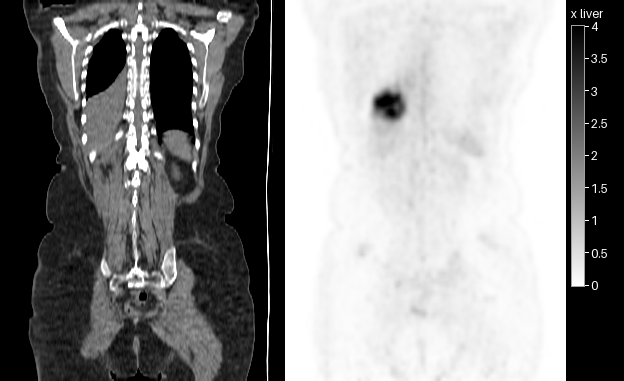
PET/CT with FDG, coronal reformat; left: CT; right: PET, darker meaning more uptake.
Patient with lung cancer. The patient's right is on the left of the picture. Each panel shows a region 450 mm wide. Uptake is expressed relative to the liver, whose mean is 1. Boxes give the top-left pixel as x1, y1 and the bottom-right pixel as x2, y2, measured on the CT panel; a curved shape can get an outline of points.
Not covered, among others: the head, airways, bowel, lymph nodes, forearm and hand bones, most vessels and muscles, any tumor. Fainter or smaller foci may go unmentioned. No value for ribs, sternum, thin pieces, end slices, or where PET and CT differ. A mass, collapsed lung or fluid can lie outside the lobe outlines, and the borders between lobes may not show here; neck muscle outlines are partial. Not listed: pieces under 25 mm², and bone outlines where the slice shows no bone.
The plane lies in the back part of the trunk.
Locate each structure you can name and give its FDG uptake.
| Structure | Location | Uptake |
|---|---|---|
| left kidney | x1=171 y1=162 x2=180 y2=180 | - |
| liver | x1=89 y1=131 x2=106 y2=149 | - |
| left lower lobe | x1=150 y1=34 x2=193 y2=133 | mean uptake 0.3 times the liver's |
| right lower lobe | outline 121,66 123,66 123,80 123,78 121,77 120,80 111,80 110,83 107,84 107,86 103,86 103,84 107,83 110,75 114,75 115,72 118,72 | - |
| right middle lobe | x1=114 y1=81 x2=123 y2=99 and x1=91 y1=119 x2=99 y2=127 | - |
| left upper lobe | x1=161 y1=28 x2=182 y2=43 | - |
| right upper lobe | x1=86 y1=28 x2=126 y2=93 | mean uptake 0.3 times the liver's |
| spleen | x1=162 y1=131 x2=192 y2=161 | mean uptake 0.7 times the liver's |
| left deep back muscles | x1=138 y1=162 x2=172 y2=271 and x1=143 y1=3 x2=158 y2=27 | mean uptake 0.3 times the liver's |
| right deep back muscles | x1=96 y1=162 x2=132 y2=274 and x1=119 y1=6 x2=137 y2=27 | mean uptake 0.3 times the liver's |
| left gluteus maximus | x1=152 y1=262 x2=216 y2=377 | mean uptake 0.2 times the liver's |
| right gluteus maximus | x1=81 y1=275 x2=118 y2=358 | mean uptake 0.3 times the liver's |
| left ilium | x1=162 y1=247 x2=175 y2=283 | mean uptake 0.5 times the liver's |
| right ilium | x1=101 y1=259 x2=109 y2=274 | - |
| sacrum | x1=110 y1=259 x2=163 y2=289 | mean uptake 0.5 times the liver's |
| left scapula | outline 212,28 213,28 213,36 212,37 212,40 210,41 210,43 208,44 208,46 207,47 207,55 206,56 206,61 205,62 205,83 207,84 207,86 208,87 208,93 207,94 206,99 204,103 204,105 199,105 199,103 200,102 201,97 203,96 203,72 204,71 204,66 205,65 205,59 206,58 206,47 205,46 205,44 204,43 202,43 202,41 201,40 195,40 195,37 194,36 192,36 192,31 194,31 194,33 195,34 205,34 206,33 206,31 211,31 212,30 and x1=217 y1=12 x2=230 y2=21 | mean uptake 0.3 times the liver's |
| right scapula | outline 55,19 61,19 72,41 85,41 90,34 88,43 78,43 74,50 74,83 77,99 75,99 73,86 72,44 69,40 65,40 64,34 55,24 | - |
| vertebrae (parts of 17 levels) | x1=138 y1=3 x2=141 y2=8 and x1=138 y1=16 x2=141 y2=24 and x1=121 y1=19 x2=126 y2=27 and x1=151 y1=19 x2=156 y2=27 and x1=132 y1=25 x2=147 y2=33 and x1=128 y1=31 x2=136 y2=40 and x1=142 y1=31 x2=150 y2=40 and x1=132 y1=44 x2=134 y2=55 and x1=143 y1=44 x2=145 y2=55 and x1=130 y1=59 x2=136 y2=71 and x1=141 y1=59 x2=145 y2=71 and x1=130 y1=72 x2=137 y2=86 and x1=140 y1=72 x2=145 y2=83 and x1=130 y1=87 x2=136 y2=99 and x1=140 y1=87 x2=145 y2=99 and x1=130 y1=100 x2=134 y2=108 and x1=141 y1=100 x2=145 y2=108 and x1=128 y1=112 x2=133 y2=121 and x1=143 y1=112 x2=148 y2=121 and x1=126 y1=125 x2=136 y2=146 and x1=142 y1=125 x2=149 y2=143 and x1=124 y1=144 x2=149 y2=168 and x1=124 y1=159 x2=128 y2=171 and x1=144 y1=162 x2=149 y2=174 and x1=131 y1=172 x2=139 y2=186 and x1=132 y1=190 x2=137 y2=205 and x1=132 y1=209 x2=135 y2=224 and x1=132 y1=231 x2=135 y2=243 and x1=133 y1=247 x2=136 y2=252 | - |
| right ribs | x1=95 y1=22 x2=117 y2=36 and x1=122 y1=34 x2=128 y2=40 and x1=86 y1=47 x2=91 y2=52 and x1=127 y1=47 x2=130 y2=55 and x1=127 y1=56 x2=131 y2=65 and x1=83 y1=59 x2=87 y2=65 and x1=82 y1=72 x2=85 y2=77 and x1=128 y1=72 x2=129 y2=77 and x1=81 y1=84 x2=84 y2=93 and x1=126 y1=97 x2=129 y2=105 and x1=82 y1=100 x2=85 y2=105 and x1=124 y1=112 x2=128 y2=118 and x1=81 y1=116 x2=85 y2=124 and x1=116 y1=131 x2=123 y2=140 and x1=83 y1=134 x2=85 y2=143 and x1=90 y1=150 x2=94 y2=161 | - |
| left ribs | x1=161 y1=22 x2=184 y2=33 and x1=151 y1=31 x2=156 y2=40 and x1=188 y1=44 x2=193 y2=52 and x1=147 y1=47 x2=150 y2=52 and x1=146 y1=56 x2=149 y2=65 and x1=192 y1=59 x2=196 y2=65 and x1=193 y1=72 x2=197 y2=80 and x1=146 y1=72 x2=148 y2=77 and x1=146 y1=84 x2=148 y2=90 and x1=193 y1=87 x2=196 y2=96 and x1=146 y1=97 x2=150 y2=105 and x1=192 y1=103 x2=195 y2=111 and x1=148 y1=112 x2=152 y2=118 and x1=193 y1=119 x2=197 y2=127 and x1=151 y1=128 x2=155 y2=133 and x1=195 y1=141 x2=199 y2=149 and x1=155 y1=153 x2=161 y2=158 and x1=193 y1=162 x2=196 y2=171 | - |
An area of increased uptake lies in the chest, right of the midline, next to the right upper lobe and the right middle lobe, covering x1=87 y1=87 x2=120 y2=124; peak above 4 times the liver's mean, the top of the scale.